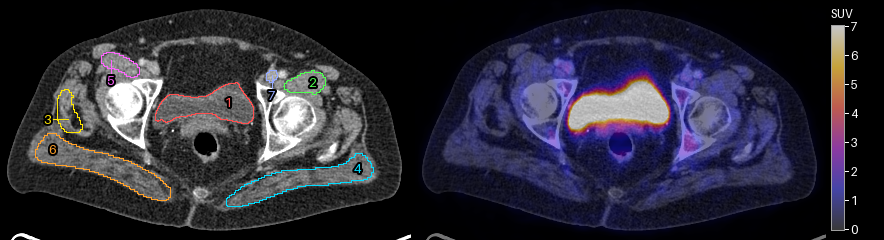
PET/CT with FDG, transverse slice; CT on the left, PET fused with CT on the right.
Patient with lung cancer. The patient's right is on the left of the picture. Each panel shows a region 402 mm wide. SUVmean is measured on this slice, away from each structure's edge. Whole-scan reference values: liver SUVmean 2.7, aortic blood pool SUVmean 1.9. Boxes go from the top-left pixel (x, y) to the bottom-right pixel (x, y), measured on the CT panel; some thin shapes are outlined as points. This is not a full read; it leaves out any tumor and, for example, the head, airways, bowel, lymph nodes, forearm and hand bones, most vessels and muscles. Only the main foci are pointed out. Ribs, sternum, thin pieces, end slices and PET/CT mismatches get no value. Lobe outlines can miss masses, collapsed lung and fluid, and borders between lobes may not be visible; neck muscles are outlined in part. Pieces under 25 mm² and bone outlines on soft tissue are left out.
Pelvis.
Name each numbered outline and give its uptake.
1: urinary bladder, peak above SUV 7, the top of the scale
2: left iliopsoas, SUVmean 0.9
3: right gluteus medius, SUVmean 0.7
4: left gluteus maximus, SUVmean 0.6
5: right iliopsoas, SUVmean 0.8
6: right gluteus maximus, SUVmean 0.6
7: left external iliac or femoral vein
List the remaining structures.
Left femoral artery: (278, 70) to (286, 77)
Right external iliac or femoral artery: (138, 58) to (145, 65)
Right external iliac or femoral vein: (146, 61) to (159, 74)
Right gluteus minimus: (78, 89) to (100, 126)
Left hip bone around the acetabulum: outline (257, 81) (283, 93) (282, 102) (271, 106) (270, 117) (274, 115) (276, 125) (299, 140) (291, 148) (262, 162) (258, 160) (266, 148) (266, 120) (257, 96); SUVmean 1.8
Right hip bone around the acetabulum: (110, 78) to (162, 148); SUVmean 1.1
Left femur: (274, 96) to (316, 138) and (320, 143) to (335, 159); SUVmean 0.6
Right femur: (105, 81) to (141, 118); SUVmean 0.6